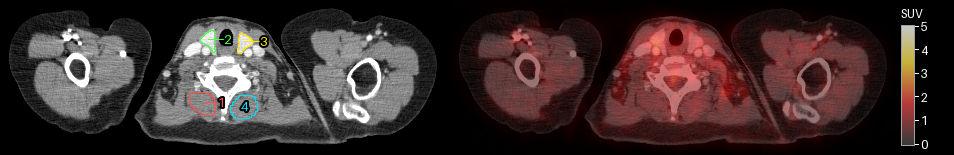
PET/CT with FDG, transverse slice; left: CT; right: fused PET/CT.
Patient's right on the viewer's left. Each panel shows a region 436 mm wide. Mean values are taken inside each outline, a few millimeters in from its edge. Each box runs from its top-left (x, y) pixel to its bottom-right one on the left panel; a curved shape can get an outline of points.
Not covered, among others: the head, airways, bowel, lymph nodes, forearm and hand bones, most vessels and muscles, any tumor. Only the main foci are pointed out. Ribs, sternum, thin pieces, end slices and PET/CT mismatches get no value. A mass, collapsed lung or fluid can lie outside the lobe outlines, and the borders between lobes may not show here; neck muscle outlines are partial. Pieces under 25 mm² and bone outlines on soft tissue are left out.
The slice passes through the lower neck.
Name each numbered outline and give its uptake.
1: right deep back muscles (part), SUVmean about 0.9
2: right thyroid lobe
3: left thyroid lobe
4: left deep back muscles (part), SUVmean about 1.1
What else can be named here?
Left clavicle: (333, 103) to (339, 114)
Left humerus: (347, 58) to (380, 102); SUVmean about 0.5
Right humerus: (65, 52) to (89, 87); SUVmean about 0.6
Left scapula: (343, 97) to (367, 122); SUVmean about 0.4
Cervical vertebrae (parts of two levels): (215, 58) to (232, 61) and outline (212, 65) (218, 70) (238, 65) (257, 72) (257, 75) (246, 75) (248, 89) (236, 92) (223, 109) (218, 96) (196, 75) (196, 72) (209, 73)